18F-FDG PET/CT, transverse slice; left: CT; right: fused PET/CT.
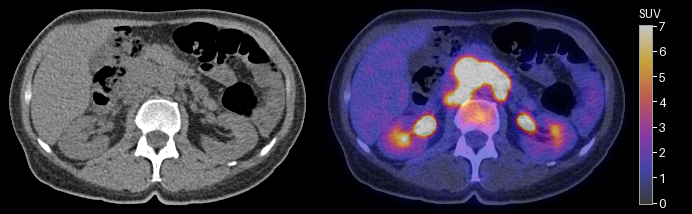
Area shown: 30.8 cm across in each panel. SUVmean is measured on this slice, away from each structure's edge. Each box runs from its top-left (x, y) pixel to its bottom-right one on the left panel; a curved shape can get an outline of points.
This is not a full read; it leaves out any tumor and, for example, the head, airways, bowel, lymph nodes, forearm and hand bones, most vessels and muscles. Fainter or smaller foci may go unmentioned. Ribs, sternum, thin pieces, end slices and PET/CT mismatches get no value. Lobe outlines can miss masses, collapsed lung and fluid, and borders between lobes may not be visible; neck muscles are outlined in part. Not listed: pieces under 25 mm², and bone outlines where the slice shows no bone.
Abdominal level.
Gallbladder at (89, 45) to (110, 69). The left kidney is at (202, 113) to (258, 158), mean SUV 2.7. Right kidney, (59, 116) to (108, 158), mean SUV 3.3. Liver: (31, 22) to (111, 143). The aorta is at (157, 78) to (175, 94). The IVC is at (122, 76) to (148, 101). Left paraspinal muscles, (163, 153) to (222, 189), mean SUV 0.7. Right paraspinal muscles (85, 155) to (150, 189): mean SUV 0.7. The left psoas muscle is at (182, 116) to (187, 138). Right psoas muscle at (126, 111) to (133, 137). The vertebrae (parts of two levels) are at (136, 99) to (179, 157) and (136, 136) to (145, 155) and outline (146, 145) (156, 156) (165, 147) (170, 151) (170, 155) (163, 158) (159, 164) (159, 180) (152, 180) (154, 165) (150, 158) (143, 155). The right ribs are at (26, 93) to (30, 100) and (39, 139) to (48, 150). Left rib: (262, 138) to (275, 154).
On PET there is increased uptake at (197, 113) to (217, 133) and (231, 125) to (241, 143), in or next to the left kidney (highest among them: peak above the display maximum of SUV 7). Increased uptake in or close to the right kidney lies at (71, 114) to (117, 147); peak above the display maximum of SUV 7.
There is increased uptake at (125, 56) to (191, 121) (peak above the display maximum of SUV 7).